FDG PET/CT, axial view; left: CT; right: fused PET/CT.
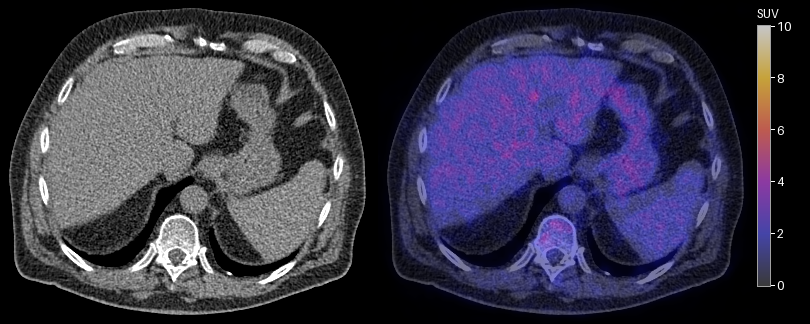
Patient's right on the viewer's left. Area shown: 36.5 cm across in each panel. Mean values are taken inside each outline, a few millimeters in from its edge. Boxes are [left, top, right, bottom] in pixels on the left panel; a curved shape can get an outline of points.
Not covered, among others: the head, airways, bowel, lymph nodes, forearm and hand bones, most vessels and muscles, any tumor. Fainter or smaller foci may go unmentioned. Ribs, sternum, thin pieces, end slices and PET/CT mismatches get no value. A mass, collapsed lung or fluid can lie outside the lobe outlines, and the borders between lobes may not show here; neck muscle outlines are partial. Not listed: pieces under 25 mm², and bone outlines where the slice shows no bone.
Level of the lung bases and upper abdomen.
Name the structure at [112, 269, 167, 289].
Right paraspinal muscles, mean SUV 1.0.
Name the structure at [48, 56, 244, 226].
Liver, mean SUV 2.3.
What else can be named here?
Spleen: [226, 161, 324, 258]; mean SUV 1.9, below the liver
IVC: [160, 165, 167, 171]
Lower lobe of the right lung: outline 188,178 190,183 168,199 144,245 130,260 122,265 98,265 75,251 89,256 105,256 124,249 148,226 159,193
Left ribs: [325, 102, 335, 129] and [334, 158, 341, 178] and [319, 202, 328, 226] and [198, 248, 213, 272] and [260, 264, 293, 283]
Stomach with its contents: [206, 85, 279, 197]; mean SUV 2.5, similar to the liver
Vertebrae (parts of two levels): [155, 216, 199, 263] and [162, 262, 188, 280]; mean SUV 2.4
Right ribs: [58, 79, 71, 104] and [42, 129, 48, 152] and [40, 178, 48, 204] and [128, 244, 156, 271] and [62, 246, 91, 271]
Left paraspinal muscles: [179, 272, 241, 297]; mean SUV 1.1
Lower lobe of the left lung: outline 211,232 222,254 243,266 267,266 295,254 268,271 237,275 223,268 215,258 209,238
Aorta: [180, 185, 207, 212]; mean SUV 1.6, below the liver